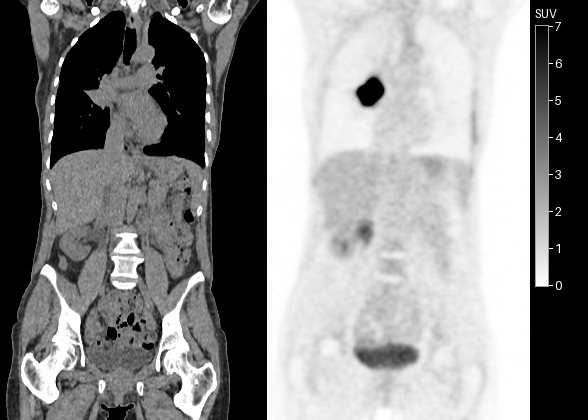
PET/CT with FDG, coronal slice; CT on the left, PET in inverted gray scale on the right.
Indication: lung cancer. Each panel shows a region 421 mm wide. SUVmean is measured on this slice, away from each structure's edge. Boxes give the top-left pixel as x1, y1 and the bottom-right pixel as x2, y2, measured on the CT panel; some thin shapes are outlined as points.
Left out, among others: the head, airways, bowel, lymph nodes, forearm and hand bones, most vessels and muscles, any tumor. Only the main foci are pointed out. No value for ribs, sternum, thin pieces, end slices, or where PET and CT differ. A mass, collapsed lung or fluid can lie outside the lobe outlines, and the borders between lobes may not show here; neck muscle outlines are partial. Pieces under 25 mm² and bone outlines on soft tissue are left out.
The plane lies in the middle of the trunk.
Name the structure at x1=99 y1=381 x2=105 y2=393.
Right inferior pubic (ischiopubic) ramus.
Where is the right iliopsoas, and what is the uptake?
At x1=57 y1=246 x2=106 y2=312; SUVmean 0.8.
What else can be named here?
Left atrium: x1=118 y1=92 x2=153 y2=128; SUVmean 1.4, below the liver
Left ribs: x1=142 y1=0 x2=145 y2=5 and x1=165 y1=15 x2=176 y2=23 and x1=191 y1=34 x2=196 y2=42 and x1=204 y1=52 x2=206 y2=61 and x1=206 y1=75 x2=208 y2=83 and x1=206 y1=94 x2=208 y2=102 and x1=206 y1=112 x2=208 y2=123 and x1=207 y1=131 x2=210 y2=140 and x1=204 y1=152 x2=206 y2=164 and x1=203 y1=180 x2=205 y2=188 and x1=197 y1=206 x2=201 y2=215
Left iliac vein: x1=137 y1=277 x2=152 y2=310
Right upper lobe: x1=57 y1=11 x2=124 y2=93; SUVmean 0.6, well below the liver
Left gluteus minimus: outline 181,313 186,315 189,331 200,352 200,359 195,359 186,342 179,323 179,315; SUVmean 0.7
Right ribs: x1=121 y1=0 x2=125 y2=5 and x1=90 y1=19 x2=98 y2=27 and x1=71 y1=37 x2=76 y2=46 and x1=59 y1=58 x2=62 y2=66 and x1=54 y1=77 x2=58 y2=85 and x1=51 y1=96 x2=53 y2=104 and x1=50 y1=114 x2=53 y2=123 and x1=48 y1=131 x2=51 y2=141 and x1=46 y1=156 x2=49 y2=168 and x1=46 y1=180 x2=49 y2=188 and x1=52 y1=201 x2=56 y2=209
Left ilium and acetabulum: outline 196,272 201,272 203,278 186,292 178,309 180,333 188,350 169,351 166,355 162,353 159,358 159,368 156,370 156,358 160,341 162,340 162,319 174,308 190,277; SUVmean 1.1
Left iliopsoas: x1=143 y1=246 x2=184 y2=314; SUVmean 0.8
Right lower lobe: x1=50 y1=90 x2=108 y2=166; SUVmean 0.4, well below the liver
Inferior vena cava: x1=108 y1=180 x2=124 y2=233 and x1=104 y1=126 x2=123 y2=160; SUVmean 1.2, below the liver
Myocardium: x1=137 y1=111 x2=166 y2=141; SUVmean 1.0, below the liver
Left ventricle: x1=141 y1=112 x2=159 y2=132; SUVmean 1.2, below the liver
Left inferior pubic (ischiopubic) ramus: x1=135 y1=382 x2=143 y2=395
Stomach: x1=144 y1=157 x2=181 y2=181; SUVmean 2.1, above the liver
Right gluteus medius: x1=20 y1=277 x2=50 y2=353; SUVmean 0.7
Aorta: x1=126 y1=187 x2=138 y2=220 and x1=132 y1=47 x2=154 y2=61; SUVmean 1.6, similar to the liver
Right clavicle: x1=91 y1=7 x2=98 y2=14
Right femur: x1=21 y1=341 x2=76 y2=402; SUVmean 0.7
Left scapula: x1=196 y1=4 x2=202 y2=10
Left upper lobe: x1=148 y1=13 x2=206 y2=111; SUVmean 0.5, well below the liver
Left gluteus medius: x1=185 y1=283 x2=215 y2=359; SUVmean 0.6
Liver: x1=51 y1=150 x2=133 y2=233; SUVmean 1.8
Right gluteus minimus: outline 52,302 56,302 59,307 58,327 44,348 31,351 40,342 45,333 51,318; SUVmean 0.8
Left humerus: x1=207 y1=0 x2=230 y2=23; SUVmean 0.4
Spleen: x1=179 y1=159 x2=200 y2=190; SUVmean 1.6, similar to the liver
Right kidney: x1=59 y1=225 x2=89 y2=260; SUVmean 2.1, above the liver
Pulmonary artery: x1=113 y1=67 x2=153 y2=89; SUVmean 1.4, below the liver
Left femur: x1=164 y1=349 x2=216 y2=419; SUVmean 0.7
Left lower lobe: x1=143 y1=88 x2=204 y2=164; SUVmean 0.4, well below the liver
Urinary bladder: x1=86 y1=345 x2=150 y2=368; peak SUV 5.5 in this picture
Right humerus: x1=41 y1=0 x2=58 y2=14; SUVmean 0.6
Pancreas: x1=148 y1=180 x2=166 y2=205; SUVmean 1.4, below the liver
Vertebrae (parts of three levels): x1=127 y1=2 x2=139 y2=10 and x1=113 y1=232 x2=138 y2=252 and x1=111 y1=257 x2=143 y2=276; SUVmean 1.9
Right atrium: x1=110 y1=112 x2=128 y2=136; SUVmean 1.2, below the liver
Right iliac vein: x1=101 y1=287 x2=103 y2=290
Right ilium and acetabulum: outline 45,264 53,268 59,290 68,305 72,307 79,317 79,336 84,365 81,365 80,356 76,350 73,350 67,344 56,344 52,340 52,337 56,335 59,329 61,304 50,279 40,273; SUVmean 1.1
Left clavicle: x1=172 y1=7 x2=178 y2=14
Sacrum: x1=112 y1=281 x2=134 y2=288; SUVmean 1.6
There is a focus of increased uptake in the chest, right of the midline, next to the right upper lobe and the right lower lobe (peak above SUV 7, the top of the scale), at x1=87 y1=75 x2=117 y2=106.
There is also increased uptake at x1=93 y1=227 x2=102 y2=235 (peak SUV 5.0 in this picture).